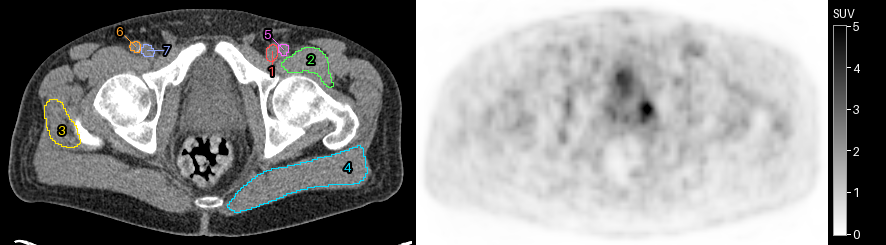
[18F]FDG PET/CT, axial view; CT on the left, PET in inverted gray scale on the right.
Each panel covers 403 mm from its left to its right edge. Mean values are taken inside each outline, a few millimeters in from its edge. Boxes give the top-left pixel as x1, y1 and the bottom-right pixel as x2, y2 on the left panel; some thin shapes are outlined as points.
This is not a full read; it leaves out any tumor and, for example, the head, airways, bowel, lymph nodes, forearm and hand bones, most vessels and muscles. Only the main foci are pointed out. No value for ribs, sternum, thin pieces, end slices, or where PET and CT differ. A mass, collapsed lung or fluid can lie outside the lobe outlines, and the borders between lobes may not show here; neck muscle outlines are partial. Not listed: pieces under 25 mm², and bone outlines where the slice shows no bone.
Pelvis.
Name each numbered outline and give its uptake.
1: left femoral vein
2: left iliopsoas, SUVmean 0.9
3: right gluteus medius, SUVmean 1.0
4: left gluteus maximus, SUVmean 0.7
5: left femoral artery
6: right femoral artery
7: right femoral vein
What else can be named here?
Urinary bladder: x1=188 y1=56 x2=232 y2=97; peak SUV 4.0 in this picture
Right gluteus maximus: x1=40 y1=145 x2=186 y2=210; SUVmean 0.7
Right iliopsoas: x1=92 y1=47 x2=136 y2=67; SUVmean 0.8
Left hip bone: outline 220,42 233,45 258,70 277,76 276,84 266,96 268,112 302,128 302,135 268,158 264,156 266,128 260,93 253,84 241,83 231,67 215,52; SUVmean 1.3
Right hip bone: outline 195,44 202,44 205,49 191,62 182,80 163,94 156,125 156,147 153,152 138,149 115,130 117,125 140,121 149,105 154,106 155,91 144,81 143,74 170,65 184,48; SUVmean 1.4
Coccyx or lowest sacrum: x1=197 y1=198 x2=222 y2=206
Left femur: x1=272 y1=75 x2=358 y2=148; SUVmean 1.0
Right femur: x1=94 y1=73 x2=150 y2=127 and x1=76 y1=121 x2=99 y2=145; SUVmean 1.1
Further areas of uptake in the abdomen or pelvis: x1=225 y1=103 x2=235 y2=116; peak above SUV 5, the top of the scale.